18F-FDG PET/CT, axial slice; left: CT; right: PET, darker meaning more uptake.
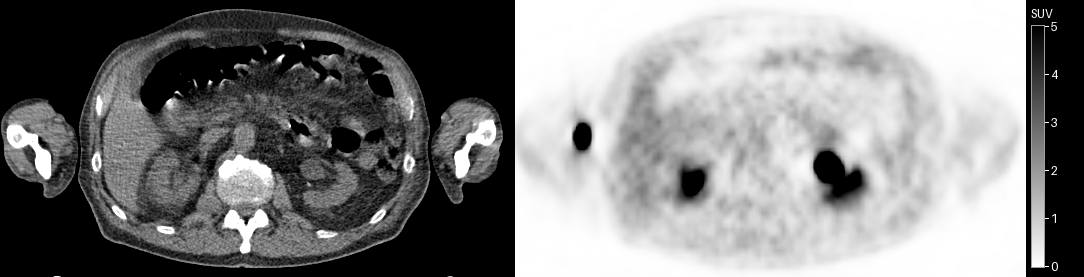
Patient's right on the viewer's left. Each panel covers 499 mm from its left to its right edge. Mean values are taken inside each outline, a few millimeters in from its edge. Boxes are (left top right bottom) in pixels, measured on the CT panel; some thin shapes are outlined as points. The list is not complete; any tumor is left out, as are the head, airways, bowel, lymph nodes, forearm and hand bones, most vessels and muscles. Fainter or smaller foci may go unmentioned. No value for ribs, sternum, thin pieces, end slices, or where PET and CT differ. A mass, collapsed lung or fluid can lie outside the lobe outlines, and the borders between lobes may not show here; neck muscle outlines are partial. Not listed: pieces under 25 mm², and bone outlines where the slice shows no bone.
The slice passes through the abdomen.
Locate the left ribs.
At (405 154 413 171) and (371 209 385 222) and (318 231 336 236).
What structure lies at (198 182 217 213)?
Right psoas, SUVmean 1.4.
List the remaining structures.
Vertebrae (parts of two levels): (220 158 271 181) and (223 209 236 227) and (255 209 268 225) and (231 216 262 251)
Aorta: (234 122 256 150); SUVmean 1.7
Inferior vena cava: (201 128 227 142); SUVmean 1.8
Left deep back muscles: (254 222 327 255); SUVmean 0.9
Gallbladder: (132 77 137 85)
Left kidney: (303 162 356 207); SUVmean 3.8
Right deep back muscles: (171 226 239 253); SUVmean 1.1
Pancreas: (206 97 240 124); SUVmean 0.9
Right kidney: (147 149 199 202); SUVmean 2.9
Liver: (103 79 162 210); SUVmean 2.1
Left humerus: (455 120 495 176); SUVmean 0.4
Right ribs: (92 152 100 170) and (112 206 125 218) and (157 226 173 233)
Right humerus: (7 124 50 177); SUVmean 0.5
Left psoas: (275 177 290 207)
Increased uptake in or close to the left kidney lies at (299 151 347 199); peak above SUV 5, the top of the scale. On PET there is increased uptake at (166 168 190 198), in or next to the right kidney (peak above SUV 5, the top of the scale).
There is also increased uptake at (58 123 75 150) (peak above SUV 5, the top of the scale), outside the named organs.